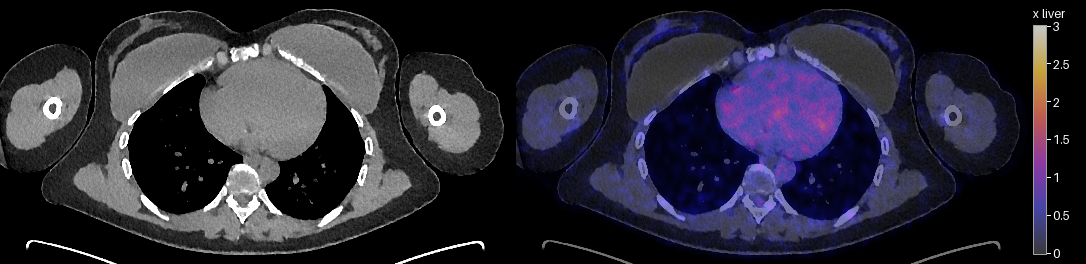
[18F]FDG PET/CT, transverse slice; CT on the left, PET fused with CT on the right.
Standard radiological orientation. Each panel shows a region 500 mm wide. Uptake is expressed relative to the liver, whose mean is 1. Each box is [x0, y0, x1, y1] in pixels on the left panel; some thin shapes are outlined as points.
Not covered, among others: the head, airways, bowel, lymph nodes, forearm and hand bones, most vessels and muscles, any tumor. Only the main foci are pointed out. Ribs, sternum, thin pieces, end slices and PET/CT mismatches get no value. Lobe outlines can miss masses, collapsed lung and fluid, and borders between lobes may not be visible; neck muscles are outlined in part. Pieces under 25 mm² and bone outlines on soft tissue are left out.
Chest.
Anatomy and uptake:
Left lower lobe: [265, 140, 364, 219]; mean uptake 0.2 times the liver's
Right lower lobe: [129, 131, 241, 213]; mean uptake 0.2 times the liver's
Right middle lobe: [132, 74, 206, 133]; mean uptake 0.2 times the liver's
Left upper lobe: [316, 88, 361, 145]; mean uptake 0.2 times the liver's
Myocardium: outline 300,81 311,81 319,86 327,102 327,117 316,140 305,151 293,157 280,157 272,149 291,149 314,129 320,109 317,95 308,88 298,89 263,112 256,126 252,125 251,116 258,104 272,93 286,84; mean uptake 0.9 times the liver's
Left atrium: [249, 130, 273, 148]
Right atrium: [200, 90, 250, 143]; mean uptake 0.8 times the liver's
Left ventricle: [257, 89, 319, 149]; mean uptake 0.9 times the liver's
Right ventricle: [220, 61, 307, 117]; mean uptake 0.7 times the liver's
Aorta: [259, 160, 280, 182]; mean uptake 0.8 times the liver's
Left deep back muscles: [248, 212, 294, 237]; mean uptake 0.3 times the liver's
Right deep back muscles: [200, 209, 237, 235]; mean uptake 0.2 times the liver's
Left humerus: [428, 105, 446, 125]; mean uptake 0.2 times the liver's
Right humerus: [43, 97, 60, 119]; mean uptake 0.2 times the liver's
Sternum: [232, 47, 257, 60]
Vertebrae (parts of two levels): [226, 164, 260, 206] and [230, 204, 254, 223]
Right ribs: [163, 78, 183, 94] and [127, 110, 139, 125] and [120, 133, 128, 148] and [123, 159, 131, 178] and [204, 187, 226, 209] and [141, 195, 168, 220]
Left ribs: [292, 56, 323, 80] and [352, 109, 362, 126] and [365, 138, 371, 154] and [357, 166, 367, 185] and [259, 190, 279, 213] and [318, 207, 340, 226]